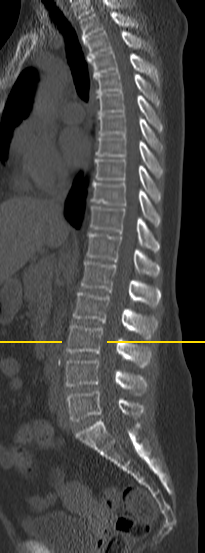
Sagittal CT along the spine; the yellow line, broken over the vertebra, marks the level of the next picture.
The slice is at L3.
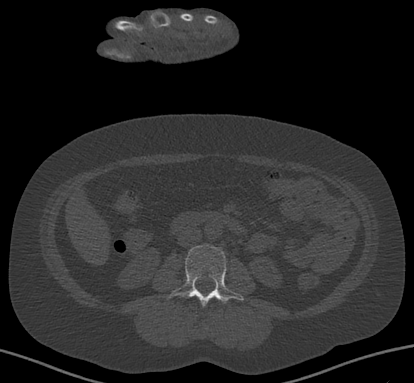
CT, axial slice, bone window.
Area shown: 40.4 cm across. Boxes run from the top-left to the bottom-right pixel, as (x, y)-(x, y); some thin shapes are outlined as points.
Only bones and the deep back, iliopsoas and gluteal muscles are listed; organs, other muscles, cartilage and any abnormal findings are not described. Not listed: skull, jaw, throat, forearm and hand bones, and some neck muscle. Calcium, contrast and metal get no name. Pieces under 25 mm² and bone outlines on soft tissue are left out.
L3 vertebra: (169, 244)-(242, 305). Left deep back muscles: (209, 302)-(267, 346). Right deep back muscles at (138, 301)-(199, 345). Left psoas at (228, 256)-(253, 292). Right psoas at (152, 255)-(180, 289).